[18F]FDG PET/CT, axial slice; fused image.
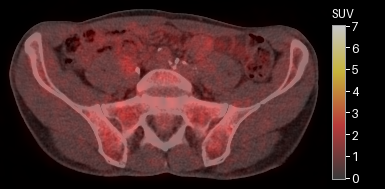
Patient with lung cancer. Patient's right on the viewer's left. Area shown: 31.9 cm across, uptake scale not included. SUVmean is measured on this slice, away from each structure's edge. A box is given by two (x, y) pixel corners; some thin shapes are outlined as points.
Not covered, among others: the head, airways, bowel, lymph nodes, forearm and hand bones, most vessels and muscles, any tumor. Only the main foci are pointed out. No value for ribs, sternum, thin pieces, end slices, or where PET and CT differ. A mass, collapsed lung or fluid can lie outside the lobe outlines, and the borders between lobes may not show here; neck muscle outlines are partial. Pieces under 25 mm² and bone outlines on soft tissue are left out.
Pelvis.
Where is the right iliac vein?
At (125, 72)-(138, 85).
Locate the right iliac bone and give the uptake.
Outline (34, 32) (41, 34) (45, 69) (54, 85) (75, 103) (83, 106) (99, 104) (105, 119) (122, 135) (127, 144) (124, 166) (109, 163) (100, 153) (99, 141) (88, 121) (61, 97) (40, 85) (25, 49) (25, 41); mean SUV 1.7.
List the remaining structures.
Left common iliac artery: outline (159, 47) (167, 47) (174, 57) (186, 63) (202, 64) (202, 73) (192, 73) (187, 68) (174, 68) (173, 63) (157, 57)
Vertebra: (137, 69)-(190, 89); mean SUV 1.9
Right gluteus maximus: (49, 132)-(99, 165); mean SUV 0.6
Left paraspinal muscles: (169, 144)-(198, 170); mean SUV 0.7
Right gluteus medius: outline (19, 74) (27, 75) (48, 97) (84, 121) (93, 137) (79, 139) (43, 122) (23, 99) (17, 86); mean SUV 0.7
Left iliac vein: (148, 58)-(173, 68) and (176, 69)-(198, 83)
Left gluteus maximus: (231, 134)-(278, 163); mean SUV 0.7
Left iliac bone: outline (293, 38) (301, 41) (307, 49) (307, 62) (299, 79) (249, 113) (236, 127) (228, 144) (227, 156) (219, 163) (205, 165) (203, 140) (223, 119) (229, 104) (252, 106) (272, 94) (285, 80); mean SUV 1.5
Left iliopsoas muscle: (202, 55)-(287, 103); mean SUV 0.9
Left gluteus medius: outline (308, 70) (312, 72) (312, 88) (292, 119) (252, 139) (237, 139) (249, 118) (266, 104) (287, 94); mean SUV 0.8
Right iliopsoas muscle: (46, 54)-(125, 102); mean SUV 0.9
Right paraspinal muscles: (131, 144)-(159, 171); mean SUV 0.7
Sacrum: (102, 94)-(227, 151); mean SUV 1.8
Right iliac artery: (128, 60)-(138, 71)